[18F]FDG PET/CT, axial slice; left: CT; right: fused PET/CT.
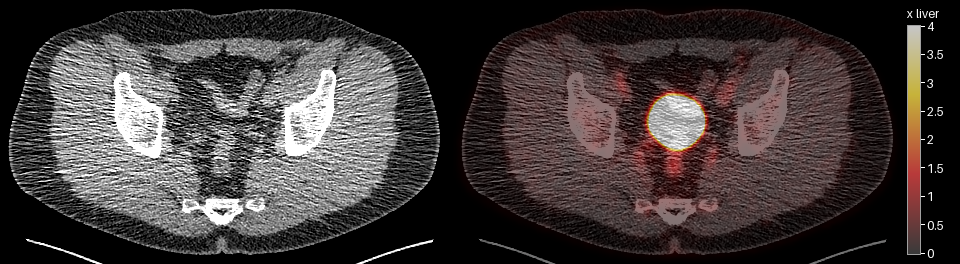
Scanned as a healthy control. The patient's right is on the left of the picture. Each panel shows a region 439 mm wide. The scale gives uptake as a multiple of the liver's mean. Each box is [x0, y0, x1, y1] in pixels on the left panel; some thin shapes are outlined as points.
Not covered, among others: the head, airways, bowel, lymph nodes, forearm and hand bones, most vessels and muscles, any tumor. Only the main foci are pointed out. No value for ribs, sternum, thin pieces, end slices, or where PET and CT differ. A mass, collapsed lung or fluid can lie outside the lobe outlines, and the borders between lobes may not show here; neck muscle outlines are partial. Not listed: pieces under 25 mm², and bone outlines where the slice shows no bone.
Pelvic level.
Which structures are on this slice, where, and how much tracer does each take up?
| Structure | Location | Uptake |
|---|---|---|
| left external iliac artery | [272, 69, 285, 82] | - |
| right external iliac artery | [160, 70, 170, 80] | - |
| left external iliac vein | [262, 81, 279, 106] | about 0.6 x liver |
| right external iliac vein | [166, 81, 177, 99] | - |
| left gluteus maximus | outline 385,150 384,168 378,182 358,199 274,231 265,231 255,225 269,204 280,195 305,181 338,174 362,158 | about 0.2 x liver |
| right gluteus maximus | [58, 147, 187, 233] | about 0.2 x liver |
| left gluteus medius | [319, 58, 393, 171] | about 0.2 x liver |
| right gluteus medius | [51, 57, 99, 157] | about 0.2 x liver |
| left gluteus minimus | [323, 66, 351, 151] | about 0.2 x liver |
| right gluteus minimus | [89, 61, 125, 146] | about 0.2 x liver |
| left iliopsoas muscle | [280, 44, 334, 102] | about 0.2 x liver |
| right iliopsoas muscle | [115, 46, 167, 103] | about 0.2 x liver |
| left iliac bone | [285, 69, 336, 156] | about 0.3 x liver |
| right iliac bone | [114, 72, 162, 157] | about 0.4 x liver |
| sacrum | [183, 198, 242, 223] and [245, 200, 264, 211] | about 0.3 x liver |
There is increased uptake at [194, 93, 252, 151] (peak above the display maximum of 4 x liver).